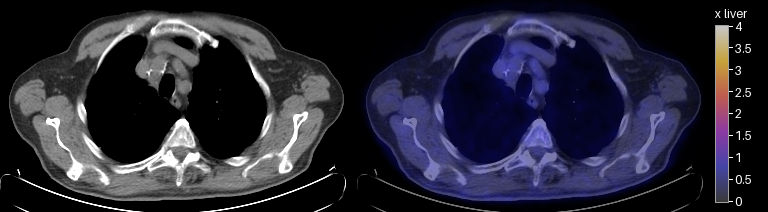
18F-FDG PET/CT, axial slice; left: CT; right: fused PET/CT.
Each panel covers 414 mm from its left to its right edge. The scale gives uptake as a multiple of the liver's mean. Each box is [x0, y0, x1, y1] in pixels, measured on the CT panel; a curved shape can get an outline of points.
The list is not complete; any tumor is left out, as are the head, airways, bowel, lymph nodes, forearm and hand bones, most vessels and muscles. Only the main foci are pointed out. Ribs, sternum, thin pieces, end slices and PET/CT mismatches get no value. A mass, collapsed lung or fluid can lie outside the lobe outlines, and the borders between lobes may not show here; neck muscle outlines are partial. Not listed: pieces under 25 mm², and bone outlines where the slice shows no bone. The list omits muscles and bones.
Chest.
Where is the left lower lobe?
At [213, 150, 238, 157].
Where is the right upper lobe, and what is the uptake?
At [86, 38, 178, 161]; mean uptake 0.3 times the liver's.
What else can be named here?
Left upper lobe: [186, 42, 265, 153] and [179, 39, 189, 46]; mean uptake 0.3 times the liver's